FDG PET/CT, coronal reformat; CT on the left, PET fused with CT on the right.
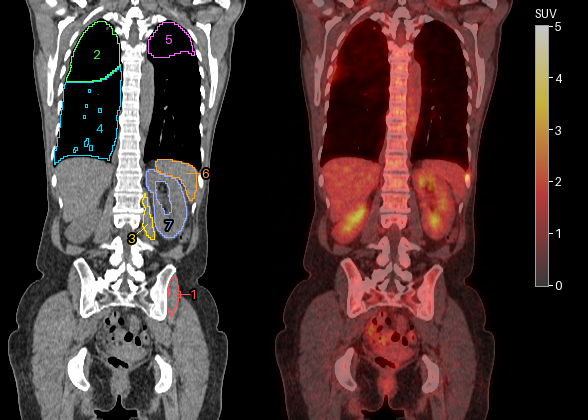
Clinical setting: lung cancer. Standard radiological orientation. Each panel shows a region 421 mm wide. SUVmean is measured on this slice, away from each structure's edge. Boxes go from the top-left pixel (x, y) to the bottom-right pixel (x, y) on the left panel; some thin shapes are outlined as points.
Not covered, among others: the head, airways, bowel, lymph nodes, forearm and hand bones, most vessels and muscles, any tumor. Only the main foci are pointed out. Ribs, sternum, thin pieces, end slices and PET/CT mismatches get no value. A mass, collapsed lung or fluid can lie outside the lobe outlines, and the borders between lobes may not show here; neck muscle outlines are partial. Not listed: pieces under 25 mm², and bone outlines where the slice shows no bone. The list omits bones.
The plane lies in the back part of the trunk.
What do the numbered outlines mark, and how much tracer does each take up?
1: left gluteus medius, SUVmean 0.6
2: right upper lobe, SUVmean 0.8
3: left psoas, SUVmean 0.7
4: right lower lobe, SUVmean 0.5
5: left upper lobe, SUVmean 0.5
6: spleen, SUVmean 1.6
7: left kidney, SUVmean 2.0
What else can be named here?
Right kidney: (65, 212) to (96, 241); SUVmean 2.3
Liver: (57, 157) to (111, 220); SUVmean 1.8
Left lower lobe: (144, 52) to (199, 168); SUVmean 0.5
Aorta: (140, 62) to (153, 130); SUVmean 1.5
Left deep back muscles: (140, 0) to (154, 14); SUVmean 0.9
Right deep back muscles: (113, 0) to (129, 14) and (99, 264) to (105, 269); SUVmean 0.7
Left gluteus maximus: (171, 298) to (206, 419); SUVmean 0.5
Right gluteus maximus: (31, 291) to (75, 419); SUVmean 0.5
Right gluteus medius: (69, 266) to (80, 305); SUVmean 0.5
Right psoas: (95, 191) to (112, 239); SUVmean 0.9